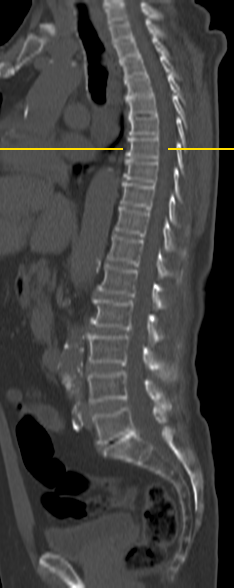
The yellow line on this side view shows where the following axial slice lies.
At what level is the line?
Level: T8.
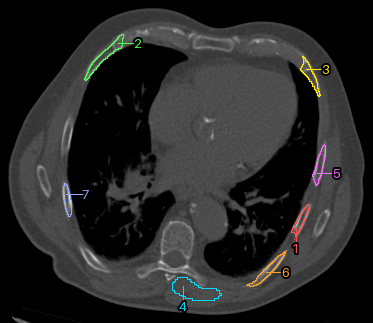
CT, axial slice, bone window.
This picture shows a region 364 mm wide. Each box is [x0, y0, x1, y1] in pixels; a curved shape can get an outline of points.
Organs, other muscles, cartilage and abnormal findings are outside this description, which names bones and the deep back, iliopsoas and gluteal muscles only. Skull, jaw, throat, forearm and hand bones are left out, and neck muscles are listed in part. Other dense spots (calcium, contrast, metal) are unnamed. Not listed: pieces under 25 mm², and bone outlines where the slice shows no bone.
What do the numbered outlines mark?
1: left rib 7
2: right rib 5
3: left rib 5
4: left paraspinal muscles
5: left rib 6
6: left rib 8
7: right rib 7
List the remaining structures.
Part of T7: [165, 273, 174, 280]
T8: [160, 220, 193, 260] and outline 160,259 171,268 188,264 207,281 204,286 200,286 187,273 168,272 164,269 152,270 142,278 137,275 140,267
Right rib 6: [62, 117, 72, 156]
Right rib 8: [80, 246, 111, 271]
Sternum: [191, 35, 233, 52]
Left scapula: [313, 210, 329, 235]
Right scapula: [37, 166, 50, 195]
Right paraspinal muscles: [120, 273, 162, 292]